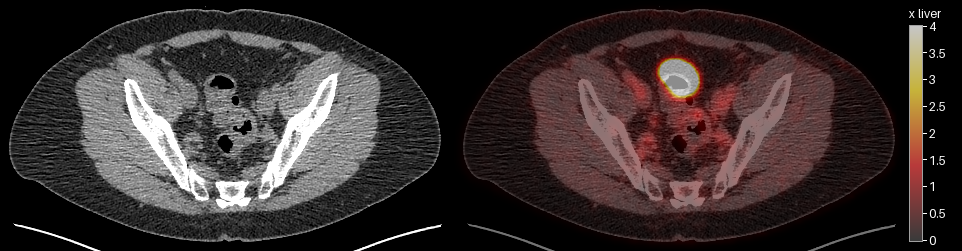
[18F]FDG PET/CT, axial view; CT on the left, PET fused with CT on the right.
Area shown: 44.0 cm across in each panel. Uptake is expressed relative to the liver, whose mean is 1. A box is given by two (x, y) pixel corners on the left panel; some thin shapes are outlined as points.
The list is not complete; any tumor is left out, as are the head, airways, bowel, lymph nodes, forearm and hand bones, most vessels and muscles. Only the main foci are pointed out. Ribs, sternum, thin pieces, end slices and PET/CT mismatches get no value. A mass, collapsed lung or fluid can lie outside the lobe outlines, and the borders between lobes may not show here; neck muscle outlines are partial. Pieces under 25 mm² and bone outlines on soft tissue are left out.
Pelvis.
On this slice:
Left iliac artery: (270, 82)-(280, 96)
Right iliac artery: (167, 69)-(182, 84)
Left iliac vein: (258, 89)-(275, 113); about 1.0 x liver
Right iliac vein: (180, 79)-(195, 107); about 0.9 x liver
Left gluteus maximus: outline (358, 146) (365, 146) (365, 156) (346, 178) (294, 204) (273, 207) (273, 197) (313, 169); about 0.4 x liver
Right gluteus maximus: (95, 156)-(194, 212); about 0.3 x liver
Left gluteus medius: outline (358, 76) (368, 76) (376, 86) (371, 135) (337, 155) (304, 165) (321, 139) (349, 111); about 0.3 x liver
Right gluteus medius: outline (86, 77) (95, 77) (102, 85) (106, 108) (117, 130) (135, 148) (157, 160) (159, 167) (146, 167) (123, 156) (93, 155) (84, 136) (83, 108) (79, 101) (79, 83); about 0.3 x liver
Left gluteus minimus: outline (344, 74) (357, 76) (345, 113) (325, 133) (317, 133) (335, 102) (338, 80); about 0.4 x liver
Right gluteus minimus: outline (107, 76) (114, 76) (120, 82) (129, 118) (145, 137) (148, 147) (132, 141) (116, 122) (107, 96); about 0.3 x liver
Left iliopsoas muscle: (278, 54)-(336, 113); about 0.3 x liver
Right iliopsoas muscle: (119, 59)-(180, 118); about 0.3 x liver
Left iliac bone: outline (330, 74) (336, 74) (336, 87) (328, 115) (308, 137) (283, 181) (275, 185) (272, 160) (287, 122) (307, 105) (320, 83); about 0.3 x liver
Right iliac bone: outline (127, 79) (137, 83) (145, 101) (168, 122) (188, 169) (188, 185) (185, 187) (176, 181) (172, 171) (132, 121) (124, 87); about 0.4 x liver
Sacrum: (216, 182)-(249, 207) and (189, 169)-(208, 199) and (258, 162)-(272, 198); about 0.4 x liver
There is increased uptake at (203, 58)-(245, 97) (peak above the display maximum of 4 x liver).